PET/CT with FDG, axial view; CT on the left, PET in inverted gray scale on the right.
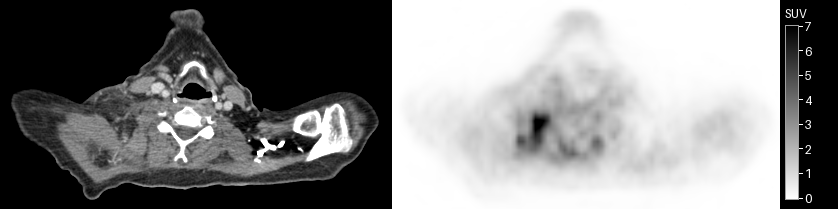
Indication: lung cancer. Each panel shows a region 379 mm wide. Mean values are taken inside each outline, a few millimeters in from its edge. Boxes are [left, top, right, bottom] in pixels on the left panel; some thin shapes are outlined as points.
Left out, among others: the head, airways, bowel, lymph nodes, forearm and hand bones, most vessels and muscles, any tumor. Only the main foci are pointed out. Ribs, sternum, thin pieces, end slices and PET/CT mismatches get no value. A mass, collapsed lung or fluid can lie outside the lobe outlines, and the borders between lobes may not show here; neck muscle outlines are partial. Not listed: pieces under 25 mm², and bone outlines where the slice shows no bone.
Middle of the neck.
[{"structure": "left deep back muscles (part)", "location": "[191, 143, 213, 162]"}, {"structure": "right deep back muscles (part)", "location": "[150, 139, 169, 159]"}, {"structure": "left clavicle", "location": "[293, 112, 321, 134]", "uptake": "SUVmean 1.2"}, {"structure": "left scapula", "location": "[306, 105, 347, 159]", "uptake": "SUVmean 1.2"}, {"structure": "cervical vertebrae (parts of two levels)", "location": "[174, 106, 200, 125] and [207, 116, 213, 122] and outline 161,122 167,123 173,133 182,140 192,139 207,126 210,126 212,133 198,135 188,142 183,150 183,155 186,157 186,161 184,161 181,156 176,158 181,152 178,140 172,133 159,130 158,125", "uptake": "SUVmean 2.4"}]
There is a focus of increased uptake in the middle of the neck, right of the midline, next to the right deep back muscles (peak above SUV 7, the top of the scale), at [124, 110, 160, 152]. A focus of increased uptake lies in the middle of the neck, right of the midline, next to the spine and the right deep back muscles, at [167, 138, 182, 157]; peak SUV 4.3 in this picture. There is a focus of increased uptake in the middle of the neck, left of the midline, next to the left deep back muscles and the spine (peak SUV 4.2 in this picture), at [200, 137, 209, 149]. At the edge of a vertebra, degenerative change or muscle can take up FDG; infection, inflammation or a tumor can look the same.